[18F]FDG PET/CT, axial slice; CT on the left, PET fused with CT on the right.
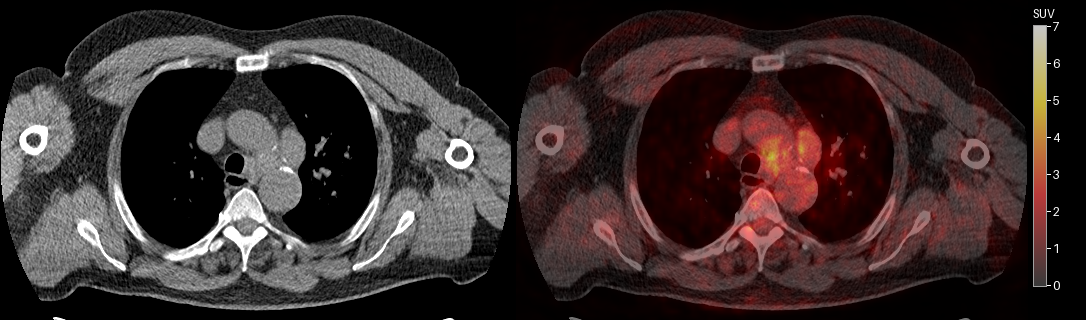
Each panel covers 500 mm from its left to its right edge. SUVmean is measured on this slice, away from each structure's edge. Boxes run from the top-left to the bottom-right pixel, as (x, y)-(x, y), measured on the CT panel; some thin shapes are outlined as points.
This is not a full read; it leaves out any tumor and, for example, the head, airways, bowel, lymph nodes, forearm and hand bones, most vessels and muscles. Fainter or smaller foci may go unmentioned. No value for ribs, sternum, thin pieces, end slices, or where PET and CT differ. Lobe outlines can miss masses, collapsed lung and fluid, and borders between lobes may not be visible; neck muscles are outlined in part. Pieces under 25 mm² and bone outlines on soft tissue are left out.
The slice passes through the chest.
| Structure | Location | Uptake |
|---|---|---|
| left lower lobe | (283, 211)-(337, 238) | - |
| left upper lobe | (263, 65)-(376, 232) | SUVmean 0.6 |
| right upper lobe | (121, 70)-(233, 246) | SUVmean 0.5 |
| aorta | (228, 110)-(302, 212) | SUVmean 2.0 |
| left deep back muscles | (252, 242)-(291, 271) | SUVmean 0.7 |
| right deep back muscles | (204, 244)-(239, 272) | SUVmean 0.8 |
| left humerus | (445, 139)-(472, 168) | SUVmean 0.6 |
| right humerus | (20, 125)-(47, 154) | SUVmean 0.7 |
| left scapula | outline (407, 210) (413, 213) (411, 223) (391, 237) (375, 258) (354, 268) (355, 264) (370, 259) (381, 249) | - |
| right scapula | outline (81, 219) (92, 224) (105, 253) (122, 263) (123, 268) (112, 263) (98, 247) (80, 234) (78, 225) | SUVmean 1.3 |
| sternum | (236, 53)-(267, 71) | - |
| vertebrae (parts of two levels) | (224, 188)-(263, 221) and (224, 227)-(237, 234) and (255, 227)-(263, 232) and outline (263, 230) (267, 231) (267, 234) (250, 248) (245, 263) (241, 248) (224, 235) (224, 231) (228, 231) (236, 233) (241, 238) (248, 238) and (211, 239)-(222, 251) | SUVmean 1.8 |
| right ribs | (154, 59)-(188, 77) and outline (115, 187) (120, 191) (123, 201) (139, 228) (140, 235) (145, 240) (140, 240) (124, 221) (115, 198) (117, 189) and outline (222, 213) (228, 221) (214, 235) (205, 251) (177, 260) (166, 257) (169, 253) (183, 250) (203, 239) (216, 227) | - |
| left ribs | outline (314, 56) (331, 60) (348, 71) (360, 89) (364, 91) (365, 98) (373, 105) (377, 121) (372, 118) (368, 104) (354, 82) (339, 70) (312, 63) and outline (377, 196) (373, 215) (364, 230) (354, 240) (341, 243) (349, 237) (361, 216) (365, 214) and (265, 219)-(281, 234) and (284, 236)-(299, 247) | - |
There is a focus of increased uptake in the chest, near the midline, next to the aorta (peak SUV 5.5 in this picture), at (245, 151)-(258, 173).